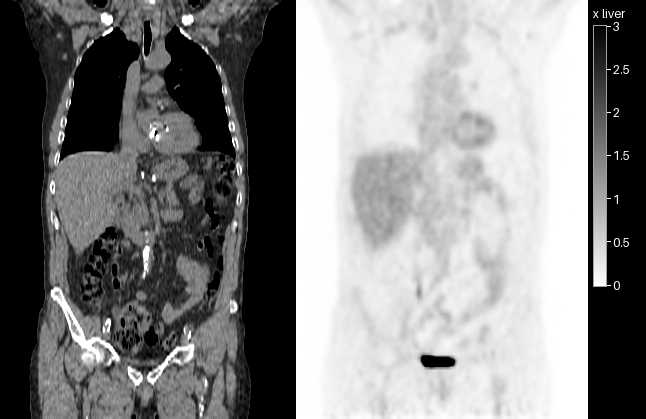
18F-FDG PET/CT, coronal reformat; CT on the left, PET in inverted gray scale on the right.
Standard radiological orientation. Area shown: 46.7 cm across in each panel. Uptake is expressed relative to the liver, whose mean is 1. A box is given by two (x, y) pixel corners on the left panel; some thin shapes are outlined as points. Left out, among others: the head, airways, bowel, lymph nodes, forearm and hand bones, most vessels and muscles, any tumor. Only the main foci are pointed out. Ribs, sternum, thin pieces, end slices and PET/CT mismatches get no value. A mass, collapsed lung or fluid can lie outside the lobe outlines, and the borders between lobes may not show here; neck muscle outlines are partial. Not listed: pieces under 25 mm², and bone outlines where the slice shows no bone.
The plane lies in the middle of the trunk.
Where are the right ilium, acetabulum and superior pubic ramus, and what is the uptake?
Outline (53, 288) (60, 288) (63, 299) (69, 306) (71, 315) (74, 316) (75, 321) (81, 328) (85, 340) (90, 341) (91, 338) (99, 338) (105, 344) (109, 344) (114, 352) (117, 353) (118, 362) (102, 365) (101, 362) (97, 362) (90, 349) (80, 346) (78, 341) (74, 340) (64, 315) (64, 310) (51, 296) (50, 291); mean uptake 0.5 times the liver's.
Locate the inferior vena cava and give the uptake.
At (119, 144)-(137, 168) and (127, 172)-(134, 177); mean uptake 0.7 times the liver's.
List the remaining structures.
Right atrium: (119, 113)-(148, 152); mean uptake 0.7 times the liver's
Stomach: (156, 156)-(188, 180); mean uptake 0.8 times the liver's
Pulmonary artery: (141, 78)-(161, 93); mean uptake 0.7 times the liver's
Left external iliac or femoral vein: (181, 335)-(187, 346)
Left external iliac or femoral artery: (184, 328)-(190, 337)
Right gluteus minimus: (53, 303)-(63, 337)
Liver: (56, 153)-(137, 255); mean uptake on this slice 1.0 times the whole liver's mean
Right iliopsoas: (71, 306)-(100, 337) and (66, 363)-(85, 380); mean uptake 0.3 times the liver's
Left iliopsoas: (194, 310)-(227, 374); mean uptake 0.3 times the liver's
Right external iliac or femoral vein: (103, 331)-(110, 340)
Myocardium: outline (166, 113) (186, 113) (194, 122) (199, 140) (197, 146) (191, 149) (190, 152) (177, 152) (176, 155) (171, 155) (170, 152) (157, 152) (152, 146) (151, 141) (154, 141) (155, 144) (159, 144) (160, 147) (166, 147) (167, 150) (180, 150) (181, 147) (186, 147) (187, 144) (191, 143) (191, 134) (183, 119) (164, 118); mean uptake 0.8 times the liver's
Right lower lobe: (61, 134)-(115, 158); mean uptake 0.3 times the liver's
Left acetabulum and pubic bone: outline (188, 344) (193, 344) (191, 359) (188, 362) (169, 362) (168, 365) (161, 369) (153, 384) (150, 384) (147, 377) (149, 372) (161, 366) (167, 356) (177, 347) (187, 347); mean uptake 0.4 times the liver's
Right middle lobe: (65, 100)-(120, 140); mean uptake 0.2 times the liver's
Left ribs: (181, 31)-(190, 40) and (202, 44)-(207, 52) and (216, 66)-(220, 71) and (222, 88)-(226, 93) and (225, 106)-(229, 115) and (229, 122)-(233, 130) and (233, 138)-(238, 149) and (236, 163)-(241, 174) and (236, 191)-(241, 205)
Left ilium: (230, 300)-(236, 312)
Right iliac artery: (102, 319)-(109, 330)
Right common iliac artery: (143, 272)-(145, 277)
Left ventricle: (151, 119)-(191, 149); mean uptake 0.8 times the liver's
Right ribs: (103, 25)-(112, 37) and (87, 41)-(92, 46) and (76, 56)-(80, 65) and (70, 81)-(73, 87) and (67, 100)-(69, 108) and (61, 119)-(65, 127) and (59, 134)-(63, 143) and (55, 153)-(58, 165) and (50, 181)-(54, 193) and (51, 209)-(58, 227)
Right clavicle: (101, 13)-(112, 24)
Left upper lobe: (165, 28)-(232, 146); mean uptake 0.2 times the liver's
Pancreas: (129, 197)-(148, 224) and (160, 184)-(178, 205); mean uptake 0.7 times the liver's
Left clavicle: (182, 16)-(192, 24)
Left lower lobe: (200, 147)-(234, 155)
Right thyroid lobe: (132, 13)-(141, 27)
Urinary bladder: (125, 356)-(157, 365); peak above 3 times the liver's mean, the top of the scale
Right upper lobe: (72, 28)-(137, 102); mean uptake 0.2 times the liver's
Right pubic bone: (127, 366)-(142, 384); mean uptake 0.4 times the liver's
Left thyroid lobe: (151, 13)-(159, 37)
Aorta: (146, 50)-(170, 68) and (136, 109)-(154, 127) and (143, 247)-(150, 265); mean uptake 0.6 times the liver's
Portal and splenic vein: (130, 184)-(143, 196) and (159, 194)-(162, 199) and (126, 184)-(128, 187)
Right femur: (81, 350)-(94, 365)